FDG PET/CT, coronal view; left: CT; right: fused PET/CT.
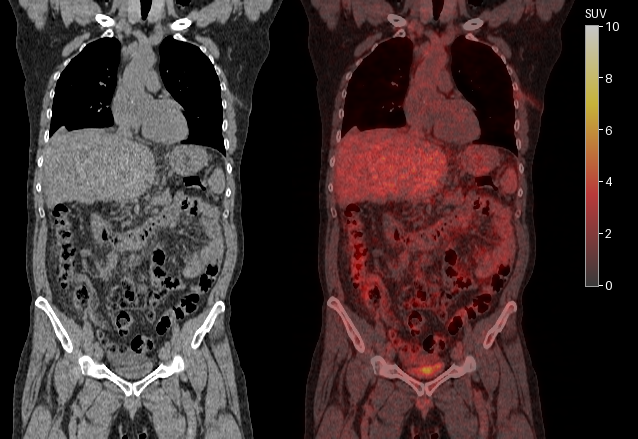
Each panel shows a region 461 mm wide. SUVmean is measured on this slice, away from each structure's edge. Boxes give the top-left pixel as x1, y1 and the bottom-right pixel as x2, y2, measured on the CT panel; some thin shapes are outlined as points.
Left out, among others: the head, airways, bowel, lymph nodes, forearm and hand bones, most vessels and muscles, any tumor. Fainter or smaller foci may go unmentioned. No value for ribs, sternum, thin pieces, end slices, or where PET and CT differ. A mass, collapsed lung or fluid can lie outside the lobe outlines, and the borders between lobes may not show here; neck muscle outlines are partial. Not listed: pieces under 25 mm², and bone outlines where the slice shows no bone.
The plane lies in the middle of the trunk.
[{"structure": "urinary bladder", "location": "x1=115 y1=360 x2=152 y2=378", "uptake": "peak SUV 6.2 in this picture"}, {"structure": "liver", "location": "x1=41 y1=129 x2=155 y2=207", "uptake": "SUVmean 2.6"}, {"structure": "left lower lobe", "location": "x1=184 y1=137 x2=224 y2=153"}, {"structure": "right lower lobe", "location": "x1=65 y1=122 x2=103 y2=128"}, {"structure": "right middle lobe", "location": "x1=49 y1=92 x2=112 y2=136", "uptake": "SUVmean 0.5, well below the liver"}, {"structure": "left upper lobe", "location": "x1=159 y1=38 x2=221 y2=138", "uptake": "SUVmean 0.4, well below the liver"}, {"structure": "right upper lobe", "location": "x1=53 y1=38 x2=119 y2=104", "uptake": "SUVmean 0.5, well below the liver"}, {"structure": "pancreas", "location": "x1=156 y1=189 x2=170 y2=203 and x1=121 y1=214 x2=123 y2=217", "uptake": "SUVmean 1.7, below the liver"}, {"structure": "spleen", "location": "x1=208 y1=169 x2=224 y2=192", "uptake": "SUVmean 2.2, below the liver"}, {"structure": "stomach", "location": "x1=168 y1=144 x2=207 y2=175", "uptake": "SUVmean 2.1, below the liver"}, {"structure": "left thyroid lobe", "location": "x1=147 y1=0 x2=161 y2=22", "uptake": "SUVmean 1.3, below the liver"}, {"structure": "right thyroid lobe", "location": "x1=128 y1=0 x2=140 y2=23", "uptake": "SUVmean 1.4, below the liver"}, {"structure": "myocardium", "location": "outline 156,99 173,99 181,105 188,118 189,126 188,136 183,140 156,142 143,136 143,120 148,132 162,139 177,137 184,128 182,120 175,109 167,104 156,104 154,102", "uptake": "SUVmean 1.2, below the liver"}, {"structure": "right atrium", "location": "x1=112 y1=94 x2=139 y2=128", "uptake": "SUVmean 1.5, below the liver"}, {"structure": "left ventricle", "location": "x1=142 y1=103 x2=183 y2=138", "uptake": "SUVmean 1.5, below the liver"}, {"structure": "aorta", "location": "x1=123 y1=45 x2=153 y2=106", "uptake": "SUVmean 1.7, below the liver"}, {"structure": "left external iliac or femoral artery", "location": "x1=165 y1=341 x2=169 y2=348"}, {"structure": "right external iliac artery", "location": "x1=93 y1=341 x2=98 y2=348"}, {"structure": "left external iliac or femoral vein", "location": "x1=159 y1=347 x2=169 y2=359", "uptake": "SUVmean 1.6, below the liver"}, {"structure": "right external iliac or femoral vein", "location": "x1=95 y1=347 x2=102 y2=359"}, {"structure": "inferior vena cava", "location": "x1=117 y1=128 x2=131 y2=140", "uptake": "SUVmean 2.3, similar to the liver"}, {"structure": "portal and splenic vein", "location": "x1=149 y1=197 x2=156 y2=205"}, {"structure": "pulmonary artery", "location": "x1=144 y1=73 x2=159 y2=93", "uptake": "SUVmean 1.4, below the liver"}, {"structure": "right gluteus medius", "location": "x1=35 y1=326 x2=40 y2=340"}, {"structure": "left gluteus minimus", "location": "x1=215 y1=317 x2=219 y2=325"}, {"structure": "right gluteus minimus", "location": "x1=40 y1=311 x2=54 y2=346", "uptake": "SUVmean 1.1"}, {"structure": "left iliopsoas", "location": "x1=171 y1=308 x2=209 y2=391", "uptake": "SUVmean 1.0"}, {"structure": "right iliopsoas", "location": "x1=55 y1=311 x2=92 y2=354 and x1=55 y1=375 x2=73 y2=400", "uptake": "SUVmean 1.0"}, {"structure": "left acetabulum and pubic bone", "location": "outline 175,356 181,358 183,367 180,370 173,370 167,376 154,378 142,388 138,395 135,395 133,389 135,381 148,375 160,364 167,368 171,365", "uptake": "SUVmean 1.8"}, {"structure": "left ilium", "location": "outline 218,300 222,302 223,310 214,317 213,324 208,331 204,332 199,344 192,348 191,343 196,330 203,325", "uptake": "SUVmean 1.8"}, {"structure": "right acetabulum and pubic bone", "location": "outline 82,356 87,356 97,366 102,366 103,364 112,373 124,381 128,381 131,385 129,395 126,395 119,385 108,378 98,378 92,374 82,372 79,363 79,358", "uptake": "SUVmean 1.5"}, {"structure": "right ilium", "location": "outline 39,296 47,300 50,309 63,328 71,343 70,352 63,348 46,311 35,305 35,300", "uptake": "SUVmean 1.8"}, {"structure": "left clavicle", "location": "x1=171 y1=19 x2=189 y2=29", "uptake": "SUVmean 0.8"}, {"structure": "right clavicle", "location": "x1=96 y1=15 x2=112 y2=27", "uptake": "SUVmean 0.8"}, {"structure": "right ribs", "location": "x1=102 y1=30 x2=112 y2=37 and x1=79 y1=43 x2=85 y2=52 and x1=64 y1=60 x2=69 y2=65 and x1=54 y1=73 x2=59 y2=80 and x1=50 y1=90 x2=53 y2=98 and x1=46 y1=109 x2=51 y2=117 and x1=45 y1=131 x2=48 y2=142 and x1=38 y1=158 x2=42 y2=166 and x1=36 y1=184 x2=40 y2=190 and x1=39 y1=208 x2=44 y2=215"}, {"structure": "left ribs", "location": "x1=173 y1=34 x2=184 y2=40 and x1=200 y1=47 x2=204 y2=52 and x1=215 y1=68 x2=219 y2=74 and x1=220 y1=83 x2=224 y2=89 and x1=222 y1=101 x2=225 y2=108 and x1=222 y1=120 x2=226 y2=130 and x1=224 y1=139 x2=228 y2=149 and x1=227 y1=163 x2=230 y2=172 and x1=226 y1=188 x2=230 y2=196 and x1=223 y1=210 x2=228 y2=217"}]
On PET there is increased uptake at x1=126 y1=364 x2=147 y2=374, in or next to the urinary bladder (peak SUV 6.2 in this picture).